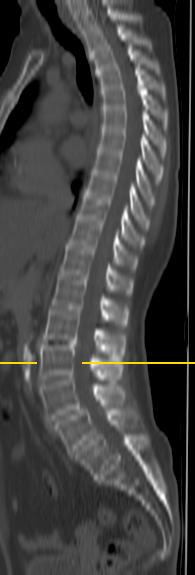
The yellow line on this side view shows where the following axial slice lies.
The slice is at L3.
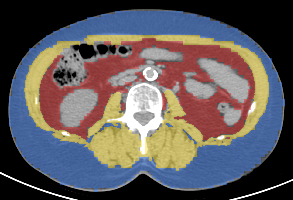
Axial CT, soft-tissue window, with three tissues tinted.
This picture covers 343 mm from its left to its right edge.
Cross-sectional areas at the third lumbar vertebra:
Yellow: skeletal muscle, 122 cm²
Blue: subcutaneous fat, 201 cm²
Red: visceral fat, 113 cm²